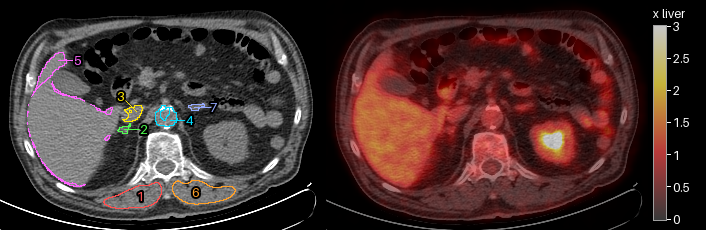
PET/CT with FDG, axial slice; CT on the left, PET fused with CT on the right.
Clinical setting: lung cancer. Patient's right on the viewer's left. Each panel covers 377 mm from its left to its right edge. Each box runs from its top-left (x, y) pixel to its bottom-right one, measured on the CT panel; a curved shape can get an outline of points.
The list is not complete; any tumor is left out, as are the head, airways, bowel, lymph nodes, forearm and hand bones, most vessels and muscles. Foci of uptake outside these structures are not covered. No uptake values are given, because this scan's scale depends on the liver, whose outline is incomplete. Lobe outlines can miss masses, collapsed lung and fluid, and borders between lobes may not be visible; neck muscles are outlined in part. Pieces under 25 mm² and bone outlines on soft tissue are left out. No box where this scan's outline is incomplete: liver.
The slice passes through the abdomen.
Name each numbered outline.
1: right deep back muscles
2: right adrenal gland
3: inferior vena cava
4: aorta
5: liver (part)
6: left deep back muscles
7: left adrenal gland
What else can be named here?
Gallbladder: (52, 70) to (89, 94)
Left kidney: (204, 121) to (247, 163)
Pancreas: (138, 67) to (154, 87)
Vertebra: (142, 132) to (190, 182)
Right ribs: (26, 79) to (32, 91) and (25, 141) to (33, 156) and (129, 164) to (145, 184) and (56, 183) to (73, 192)
Left ribs: (295, 109) to (300, 124) and (263, 159) to (278, 172) and (188, 165) to (211, 178)